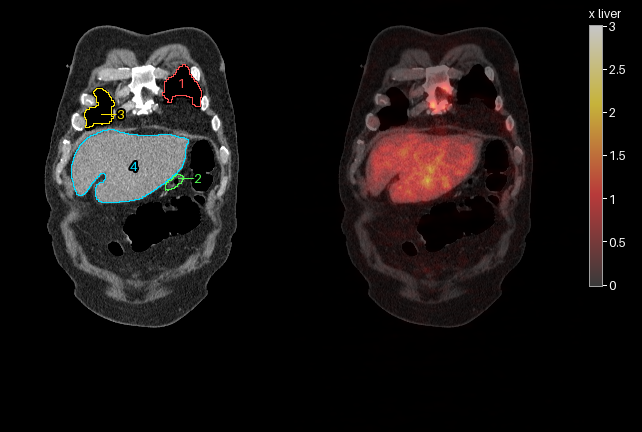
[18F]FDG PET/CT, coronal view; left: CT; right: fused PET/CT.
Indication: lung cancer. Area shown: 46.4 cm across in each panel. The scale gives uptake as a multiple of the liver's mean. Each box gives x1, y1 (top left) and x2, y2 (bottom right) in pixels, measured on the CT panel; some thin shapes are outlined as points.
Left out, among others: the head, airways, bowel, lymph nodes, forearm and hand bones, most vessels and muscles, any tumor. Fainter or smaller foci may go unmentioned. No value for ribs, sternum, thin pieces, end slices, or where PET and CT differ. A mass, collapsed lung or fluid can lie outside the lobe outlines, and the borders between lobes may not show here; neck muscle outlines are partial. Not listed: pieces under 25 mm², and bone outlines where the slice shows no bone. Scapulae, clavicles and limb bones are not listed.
The plane lies in the front part of the trunk.
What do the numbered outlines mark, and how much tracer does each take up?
1: left upper lobe, mean uptake 0.0 times the liver's
2: stomach
3: right middle lobe
4: liver, mean uptake on this slice 1.0 times the whole liver's mean
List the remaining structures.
Sternum: x1=129 y1=64 x2=157 y2=108
Right rib: x1=81 y1=94 x2=84 y2=103
Left ribs: x1=192 y1=66 x2=199 y2=80 and x1=202 y1=96 x2=207 y2=108 and x1=212 y1=115 x2=219 y2=129 and x1=219 y1=146 x2=227 y2=161